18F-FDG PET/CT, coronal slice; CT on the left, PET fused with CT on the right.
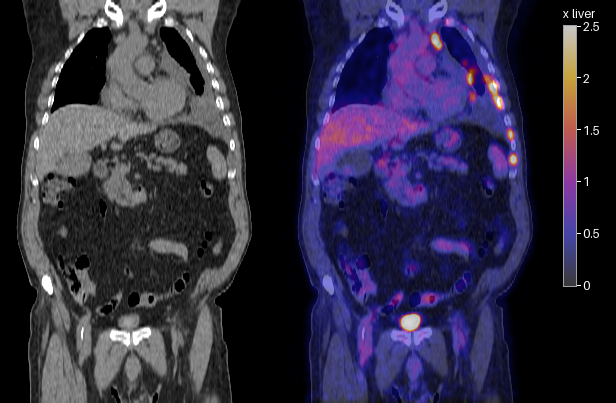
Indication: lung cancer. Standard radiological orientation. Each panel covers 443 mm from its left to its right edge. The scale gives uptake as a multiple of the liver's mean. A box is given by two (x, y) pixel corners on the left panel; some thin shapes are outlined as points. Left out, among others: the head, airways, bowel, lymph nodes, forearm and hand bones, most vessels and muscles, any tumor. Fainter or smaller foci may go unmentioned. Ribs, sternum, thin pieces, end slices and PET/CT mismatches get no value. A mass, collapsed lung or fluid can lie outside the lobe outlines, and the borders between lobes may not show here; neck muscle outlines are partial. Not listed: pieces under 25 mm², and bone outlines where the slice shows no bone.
The plane lies in the middle of the trunk.
[{"structure": "urinary bladder", "location": "(119, 316)-(138, 330)", "uptake": "peak above 2.5 times the liver's mean, the top of the scale"}, {"structure": "gallbladder", "location": "(55, 153)-(90, 174)", "uptake": "mean uptake 0.3 times the liver's"}, {"structure": "liver", "location": "(35, 103)-(152, 180)", "uptake": "here 0.9 times the whole liver's mean"}, {"structure": "right middle lobe", "location": "(52, 78)-(105, 108)", "uptake": "mean uptake 0.4 times the liver's"}, {"structure": "right upper lobe", "location": "(59, 28)-(110, 77)", "uptake": "mean uptake 0.3 times the liver's"}, {"structure": "pancreas", "location": "(103, 169)-(129, 202) and (155, 156)-(187, 174) and (151, 153)-(154, 158) and (122, 162)-(124, 165)", "uptake": "mean uptake 0.6 times the liver's"}, {"structure": "spleen", "location": "(207, 144)-(225, 180)", "uptake": "mean uptake 0.8 times the liver's"}, {"structure": "stomach", "location": "(155, 128)-(180, 152)", "uptake": "mean uptake 0.7 times the liver's"}, {"structure": "left thyroid lobe", "location": "(135, 0)-(143, 8)"}, {"structure": "right thyroid lobe", "location": "(121, 0)-(134, 8)"}, {"structure": "myocardium", "location": "outline (155, 78) (171, 78) (172, 81) (178, 81) (184, 87) (186, 94) (184, 108) (178, 112) (175, 118) (170, 118) (169, 121) (152, 121) (151, 118) (147, 118) (144, 115) (141, 108) (141, 103) (145, 109) (153, 112) (154, 116) (167, 116) (168, 112) (172, 112) (179, 105) (180, 94) (175, 90) (174, 86) (149, 86)", "uptake": "mean uptake 0.7 times the liver's"}, {"structure": "right atrium", "location": "(100, 81)-(135, 111)", "uptake": "mean uptake 0.7 times the liver's"}, {"structure": "left ventricle", "location": "(139, 87)-(179, 115)", "uptake": "mean uptake 0.7 times the liver's"}, {"structure": "aorta", "location": "(108, 34)-(147, 96)", "uptake": "mean uptake 0.8 times the liver's"}, {"structure": "right external iliac or femoral artery", "location": "(77, 312)-(89, 346)"}, {"structure": "left femoral vein", "location": "(171, 328)-(176, 340)"}, {"structure": "right femoral vein", "location": "(84, 325)-(91, 346)"}, {"structure": "portal and splenic vein", "location": "(115, 162)-(128, 171) and (152, 166)-(162, 171) and (101, 144)-(105, 149)"}, {"structure": "pulmonary artery", "location": "(134, 56)-(153, 74)", "uptake": "mean uptake 0.7 times the liver's"}, {"structure": "right iliopsoas", "location": "(56, 297)-(69, 327)"}, {"structure": "left pubic bone", "location": "(133, 328)-(150, 343)", "uptake": "mean uptake 0.6 times the liver's"}, {"structure": "right pubic bone", "location": "(110, 331)-(129, 346)", "uptake": "mean uptake 0.7 times the liver's"}, {"structure": "right ilium", "location": "(42, 275)-(52, 293)"}, {"structure": "left clavicle", "location": "(148, 0)-(165, 21)", "uptake": "mean uptake 0.5 times the liver's"}, {"structure": "right clavicle", "location": "(105, 0)-(121, 24)", "uptake": "mean uptake 0.5 times the liver's"}, {"structure": "right ribs", "location": "(95, 19)-(103, 27) and (78, 34)-(83, 43) and (65, 50)-(71, 58) and (56, 62)-(62, 71) and (52, 78)-(57, 86) and (48, 97)-(53, 105) and (43, 112)-(47, 124) and (34, 137)-(38, 149) and (31, 175)-(37, 183)"}, {"structure": "left ribs", "location": "(165, 19)-(173, 24) and (187, 31)-(192, 40) and (199, 47)-(206, 58) and (207, 62)-(212, 71) and (213, 81)-(218, 90) and (216, 97)-(223, 108) and (224, 116)-(229, 124) and (230, 141)-(233, 149) and (232, 169)-(235, 171)"}]
A focus of increased uptake lies in the chest, left of the midline, next to the aorta, at (149, 31)-(161, 49); peak above 2.5 times the liver's mean, the top of the scale. Focal uptake in the chest, left of the midline, at (203, 75)-(220, 105): peak above 2.5 times the liver's mean, the top of the scale. There is a focus of increased uptake in the chest, left of the midline (peak above 2.5 times the liver's mean, the top of the scale), at (186, 69)-(193, 83). A focus of increased uptake lies in the lower chest or upper abdomen, left of the midline, at (228, 131)-(231, 136); peak above 2.5 times the liver's mean, the top of the scale. A focus of increased uptake lies in the chest, left of the midline, next to the myocardium, at (190, 94)-(192, 99); peak uptake 1.6 times the liver's mean.
There is also increased uptake at (229, 156)-(235, 161) (peak above 2.5 times the liver's mean, the top of the scale).